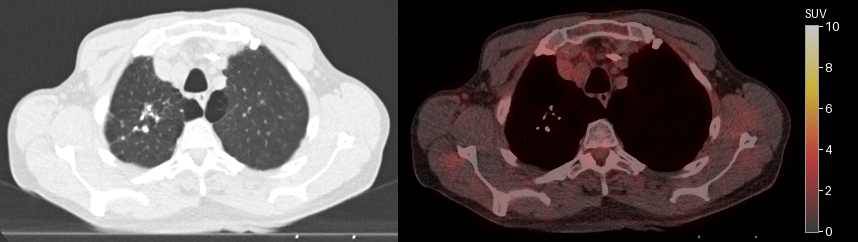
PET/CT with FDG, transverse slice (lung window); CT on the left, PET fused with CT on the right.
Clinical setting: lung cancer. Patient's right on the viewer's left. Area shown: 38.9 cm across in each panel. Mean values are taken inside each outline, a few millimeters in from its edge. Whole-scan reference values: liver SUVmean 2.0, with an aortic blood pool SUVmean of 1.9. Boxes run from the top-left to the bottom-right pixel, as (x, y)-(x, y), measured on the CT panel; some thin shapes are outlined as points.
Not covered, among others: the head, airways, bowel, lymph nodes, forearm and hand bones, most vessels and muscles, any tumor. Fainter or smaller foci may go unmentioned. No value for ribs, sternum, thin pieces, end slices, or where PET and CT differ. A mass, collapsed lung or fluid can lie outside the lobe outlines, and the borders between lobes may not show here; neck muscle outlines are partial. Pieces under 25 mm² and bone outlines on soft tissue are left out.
Thoracic level.
The left upper lobe is at (205, 45)-(308, 170), SUVmean 0.3, well below the liver. The right upper lobe is at (105, 57)-(202, 167), SUVmean 0.4, well below the liver. Left deep back muscles, (206, 171)-(239, 195), SUVmean 0.8. Right deep back muscles (165, 171)-(196, 195): SUVmean 0.8. Left scapula, outline (341, 133) (353, 137) (352, 144) (340, 149) (327, 167) (306, 185) (305, 199) (290, 193) (279, 194) (277, 200) (269, 199) (272, 189) (297, 187) (315, 176) (330, 160), SUVmean 0.9. Right scapula outline (67, 145) (73, 147) (76, 171) (89, 185) (103, 194) (107, 190) (127, 188) (142, 193) (146, 202) (132, 196) (115, 197) (107, 201) (102, 214) (93, 213) (89, 191) (71, 165) (56, 153) (57, 146): SUVmean 1.0. The sternum is at (160, 20)-(227, 43). Vertebrae (parts of two levels), (182, 119)-(214, 147) and (203, 151)-(234, 175) and (166, 154)-(194, 178) and (195, 168)-(205, 193), SUVmean 1.0. The right ribs are at (132, 33)-(151, 55) and (95, 99)-(107, 124) and outline (180, 147) (178, 157) (165, 169) (161, 178) (135, 181) (135, 179) (144, 176) (157, 166) (171, 160) and (100, 149)-(114, 165). The left ribs are at (237, 25)-(259, 48) and (289, 63)-(308, 90) and (308, 117)-(316, 139) and (214, 144)-(242, 170) and (275, 157)-(305, 176).